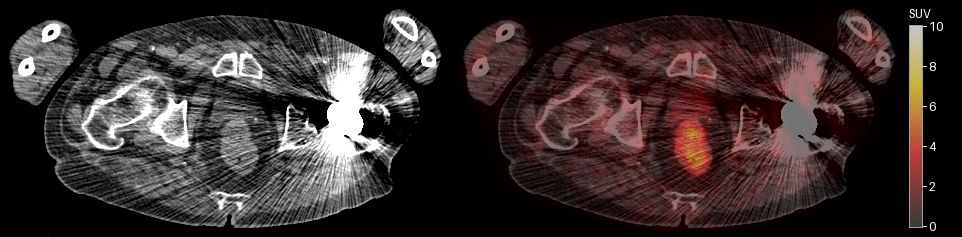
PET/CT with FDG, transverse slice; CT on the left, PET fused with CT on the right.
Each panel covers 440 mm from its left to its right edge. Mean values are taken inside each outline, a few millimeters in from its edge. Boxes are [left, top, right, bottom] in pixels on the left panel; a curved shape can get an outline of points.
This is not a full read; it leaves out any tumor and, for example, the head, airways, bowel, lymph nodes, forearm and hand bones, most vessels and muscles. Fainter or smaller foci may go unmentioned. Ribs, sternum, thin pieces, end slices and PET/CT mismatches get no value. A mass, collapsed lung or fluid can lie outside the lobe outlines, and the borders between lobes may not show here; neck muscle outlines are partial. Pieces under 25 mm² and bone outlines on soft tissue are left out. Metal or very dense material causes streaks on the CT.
Pelvis.
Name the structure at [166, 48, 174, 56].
Right femoral vein.
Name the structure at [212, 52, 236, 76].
Right pelvic bone, mean SUV 1.4.
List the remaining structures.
Right acetabulum and ischium: [149, 100, 188, 148]; mean SUV 1.3
Right femoral artery: [155, 46, 165, 54]
Right femur: [82, 74, 160, 149]; mean SUV 1.0
Bladder: [212, 101, 257, 121]; SUV up to 2.6 here
Right gluteus maximus: [92, 157, 205, 213]; mean SUV 0.7
Right iliopsoas muscle: [122, 55, 145, 74]; mean SUV 0.9
Left gluteus maximus: [257, 166, 351, 210]; mean SUV 0.8
Coccyx or lowest sacrum: [215, 192, 245, 205]
Left femur: [326, 97, 378, 155]; mean SUV 0.2
Left body of the pubic bone: [240, 52, 262, 80]; mean SUV 1.4
Left pelvic bone: [280, 112, 324, 150]; mean SUV 1.1
Further areas of uptake in the abdomen or pelvis: [227, 126, 252, 170]; SUV up to 6.4 here.